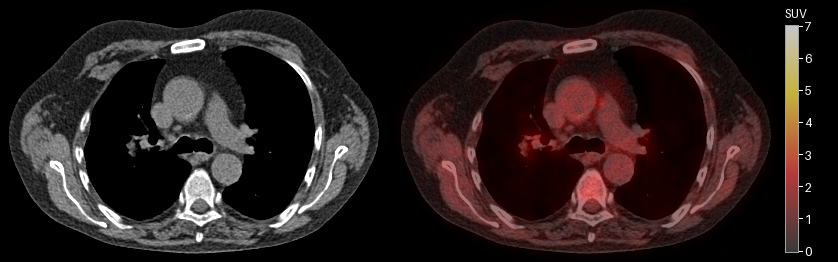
18F-FDG PET/CT, transverse slice; CT on the left, PET fused with CT on the right.
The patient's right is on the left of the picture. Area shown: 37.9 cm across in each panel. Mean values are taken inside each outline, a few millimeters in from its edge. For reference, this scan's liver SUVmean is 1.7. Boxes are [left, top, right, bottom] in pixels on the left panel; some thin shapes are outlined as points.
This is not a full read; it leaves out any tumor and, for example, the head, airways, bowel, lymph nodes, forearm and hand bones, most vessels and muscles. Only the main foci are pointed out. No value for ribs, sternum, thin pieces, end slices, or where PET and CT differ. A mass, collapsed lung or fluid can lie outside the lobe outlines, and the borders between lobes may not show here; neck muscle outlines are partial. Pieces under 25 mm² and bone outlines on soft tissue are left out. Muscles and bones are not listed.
Thoracic level.
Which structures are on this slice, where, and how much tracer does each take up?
The left lower lobe is at [223, 166, 302, 219], SUVmean about 0.5, well below the liver. Right lower lobe: outline 186,165 190,168 172,204 144,219 126,216 175,180. Left upper lobe, [225, 48, 313, 176], SUVmean about 0.3, well below the liver. Right upper lobe, [85, 60, 187, 214], SUVmean about 0.4, well below the liver. Aorta [165, 78, 204, 119] and [211, 152, 242, 185]: SUVmean about 1.5, similar to the liver. Pulmonary artery [206, 95, 248, 153]: SUVmean about 1.4, below the liver.